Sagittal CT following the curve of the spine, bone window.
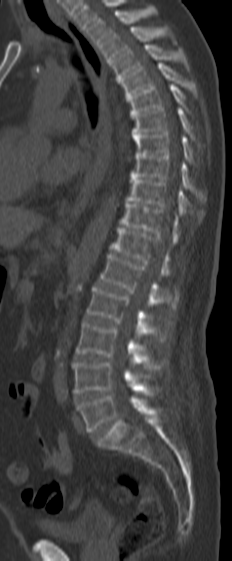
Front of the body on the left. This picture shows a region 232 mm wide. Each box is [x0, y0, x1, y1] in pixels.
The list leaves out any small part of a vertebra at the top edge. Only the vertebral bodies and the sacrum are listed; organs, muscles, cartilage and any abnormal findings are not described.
C7: [63, 0, 78, 11] (only partly shown). T1 at [76, 8, 95, 25]. T2: [88, 22, 108, 40]. T3 at [101, 37, 123, 57]. T4 at [112, 53, 136, 75]. T5 at [121, 70, 148, 92]. T6: [130, 90, 161, 110]. The T7 vertebra is at [135, 111, 167, 131]. The T8 vertebra is at [135, 135, 168, 155]. T9: [137, 156, 168, 178]. The T10 vertebra is at [132, 180, 165, 203]. T11: [124, 204, 162, 230]. T12: [116, 229, 154, 260]. L1 at [102, 256, 141, 287]. The L2 vertebra is at [89, 290, 128, 319]. L3: [78, 325, 115, 353]. The L4 vertebra is at [74, 363, 110, 391]. L5 at [80, 397, 115, 428]. Sacrum and coccyx at [97, 417, 193, 542].